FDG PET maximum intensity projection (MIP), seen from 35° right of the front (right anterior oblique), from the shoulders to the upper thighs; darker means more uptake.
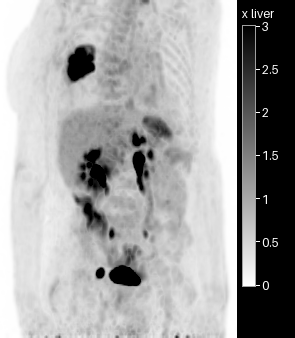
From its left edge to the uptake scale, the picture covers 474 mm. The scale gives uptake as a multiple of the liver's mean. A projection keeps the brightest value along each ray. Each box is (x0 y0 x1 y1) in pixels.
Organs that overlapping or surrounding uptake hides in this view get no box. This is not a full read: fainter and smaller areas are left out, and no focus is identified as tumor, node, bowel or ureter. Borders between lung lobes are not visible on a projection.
Liver, (55 102 176 190), projected value about 1.1 x the liver's mean. The stomach is at (134 114 184 150), peak uptake 2.6 times the liver's mean. The left kidney is at (123 122 163 185), peak above 3 times the liver's mean, the top of the scale. The right kidney is at (67 142 109 195), peak above 3 times the liver's mean, the top of the scale. Urinary bladder, (107 264 146 285), peak above 3 times the liver's mean, the top of the scale.
An area of increased uptake lies in the right lung field, in or next to the right middle lobe, covering (65 45 96 83); peak above 3 times the liver's mean, the top of the scale. Focal uptake in the lower neck, near the midline, at (140 0 149 4): peak uptake 1.9 times the liver's mean. There is a focus of increased uptake in the chest, right of the midline (peak uptake 1.6 times the liver's mean), at (112 54 118 63). There is a focus of increased uptake over the right middle lobe (peak uptake 1.6 times the liver's mean), at (108 69 111 74).
Further areas of uptake project over the abdomen or pelvis at (74 197 103 228), (98 160 112 178), (95 267 106 278), (108 227 115 238), (101 214 106 235) and (124 255 130 265); highest among them: peak above 3 times the liver's mean, the top of the scale.